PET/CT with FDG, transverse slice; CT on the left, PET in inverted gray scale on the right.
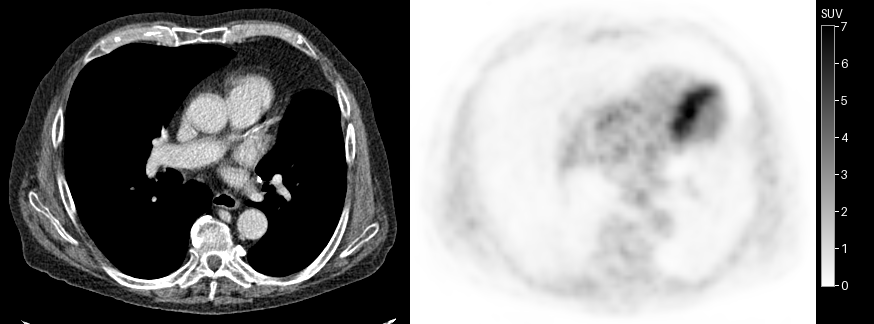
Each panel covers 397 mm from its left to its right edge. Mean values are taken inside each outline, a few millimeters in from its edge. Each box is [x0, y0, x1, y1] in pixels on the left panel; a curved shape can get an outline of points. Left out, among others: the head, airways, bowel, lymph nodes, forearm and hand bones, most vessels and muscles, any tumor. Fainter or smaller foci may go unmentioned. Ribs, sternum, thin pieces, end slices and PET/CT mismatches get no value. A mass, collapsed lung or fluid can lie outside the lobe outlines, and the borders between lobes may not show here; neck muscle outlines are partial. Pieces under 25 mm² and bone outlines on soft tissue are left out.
The slice passes through the chest.
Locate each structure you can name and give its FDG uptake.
Structures:
- Left lower lobe: [249, 154, 345, 275]; SUVmean 0.3
- Right lower lobe: [66, 134, 211, 278]; SUVmean 0.3
- Right middle lobe: [127, 145, 145, 160]
- Left upper lobe: [256, 91, 343, 181]; SUVmean 0.5
- Right upper lobe: [66, 44, 234, 161]; SUVmean 0.3
- Aorta: [187, 93, 226, 132] and [236, 208, 266, 240]; SUVmean 2.0
- Main pulmonary artery: [227, 71, 274, 127]; SUVmean 1.9
- Pulmonary artery: [156, 138, 223, 167]; SUVmean 1.7
- Left deep back muscles: [218, 281, 255, 297]; SUVmean 0.9
- Right deep back muscles: [173, 281, 206, 297]; SUVmean 1.0
- Left scapula: outline 372,224 377,226 374,234 348,254 341,256 341,253
- Right scapula: outline 31,192 36,195 39,203 48,210 76,243 64,238 51,219 33,206 30,201
- Sternum: [172, 27, 228, 43]
- Vertebrae (parts of two levels): [193, 218, 231, 247] and outline 212,251 226,251 229,266 239,271 249,282 249,286 243,286 228,275 216,274 223,264 223,259 and outline 207,253 209,254 205,258 206,266 212,271 212,274 203,275 192,283 181,286 181,282 200,266 201,258 and [209, 281, 215, 298]; SUVmean 1.4
- Right ribs: [84, 51, 92, 61] and [53, 110, 62, 147] and [59, 178, 75, 224] and outline 192,251 197,258 194,268 179,283 171,286 127,286 119,283 106,269 135,279 159,279 186,265
- Left ribs: [298, 37, 316, 56] and [337, 85, 349, 117] and [346, 125, 354, 163] and outline 346,208 348,212 339,243 328,260 305,280 281,285 259,284 251,282 232,264 233,256 241,248 244,253 240,259 257,273 283,282 294,279 323,252